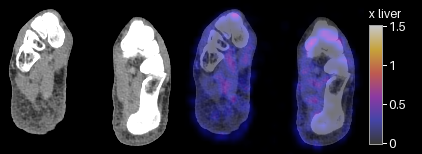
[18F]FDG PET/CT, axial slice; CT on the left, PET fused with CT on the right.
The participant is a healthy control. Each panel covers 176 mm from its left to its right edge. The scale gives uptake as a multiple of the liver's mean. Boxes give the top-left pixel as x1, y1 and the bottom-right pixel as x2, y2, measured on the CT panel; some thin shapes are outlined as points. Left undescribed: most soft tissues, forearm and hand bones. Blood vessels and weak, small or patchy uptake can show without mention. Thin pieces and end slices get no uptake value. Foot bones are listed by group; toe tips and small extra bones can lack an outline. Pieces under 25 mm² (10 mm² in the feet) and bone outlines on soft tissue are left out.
Ankle or foot level.
[{"structure": "right metatarsal bones", "location": "x1=34 y1=17 x2=39 y2=20"}, {"structure": "left tarsal bones", "location": "x1=121 y1=21 x2=164 y2=134", "uptake": "mean uptake 0.2 times the liver's"}, {"structure": "right tarsal bones", "location": "x1=17 y1=13 x2=64 y2=72", "uptake": "mean uptake 0.1 times the liver's"}]